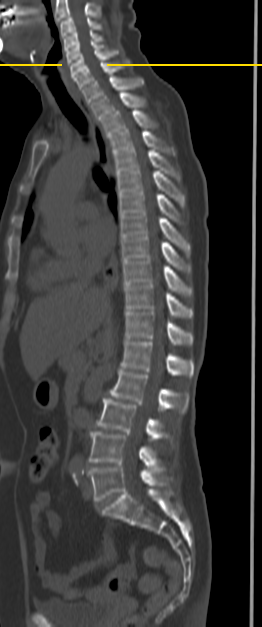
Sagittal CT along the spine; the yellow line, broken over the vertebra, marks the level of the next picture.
Level: C6.
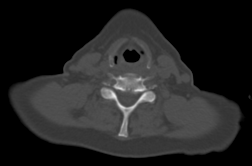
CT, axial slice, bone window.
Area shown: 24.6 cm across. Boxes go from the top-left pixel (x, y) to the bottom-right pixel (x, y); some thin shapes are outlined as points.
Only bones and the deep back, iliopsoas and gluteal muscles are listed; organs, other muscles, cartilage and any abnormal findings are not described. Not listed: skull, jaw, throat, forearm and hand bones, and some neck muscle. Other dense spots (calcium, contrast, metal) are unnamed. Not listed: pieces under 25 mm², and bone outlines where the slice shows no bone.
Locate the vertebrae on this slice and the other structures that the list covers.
Labeled structures:
C6 vertebra: (110, 74) to (149, 92)
Part of C7: outline (103, 87) (110, 88) (123, 107) (135, 104) (145, 91) (155, 94) (152, 101) (140, 101) (130, 111) (125, 127) (127, 136) (119, 135) (123, 111) (115, 100) (102, 96) (100, 90)
Left deep back muscles (part): (131, 110) to (158, 133)
Right deep back muscles (part): (91, 105) to (116, 129)